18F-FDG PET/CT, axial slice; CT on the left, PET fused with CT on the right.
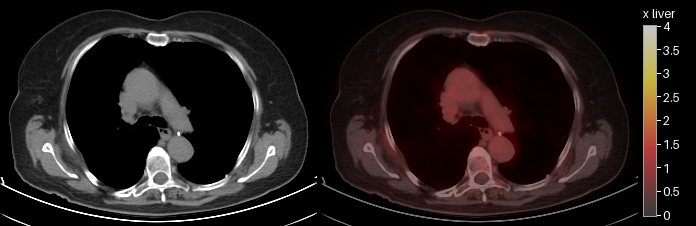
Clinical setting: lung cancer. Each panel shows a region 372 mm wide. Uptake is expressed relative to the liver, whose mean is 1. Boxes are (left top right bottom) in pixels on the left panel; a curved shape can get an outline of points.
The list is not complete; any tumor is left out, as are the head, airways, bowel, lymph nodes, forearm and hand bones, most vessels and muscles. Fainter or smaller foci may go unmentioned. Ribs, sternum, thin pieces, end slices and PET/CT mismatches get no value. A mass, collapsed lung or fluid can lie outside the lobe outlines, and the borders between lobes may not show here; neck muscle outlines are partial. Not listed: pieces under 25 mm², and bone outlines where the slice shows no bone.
Thoracic level.
Outlined structures:
Left lower lobe: (179 135 240 183); mean uptake 0.1 times the liver's
Right lower lobe: (89 126 158 188); mean uptake 0.2 times the liver's
Left upper lobe: (145 43 252 147); mean uptake 0.1 times the liver's
Right upper lobe: (66 35 152 165); mean uptake 0.2 times the liver's
Aorta: (125 69 158 102) and (167 136 193 161); mean uptake 0.7 times the liver's
Pulmonary artery: (162 94 189 129)
Left deep back muscles: (166 189 189 199)
Right deep back muscles: (138 190 159 201)
Left scapula: (238 146 274 181)
Right scapula: (43 143 77 177)
Sternum: (147 33 169 45)
Vertebrae (parts of two levels): (153 148 161 150) and outline 152,150 162,150 167,155 170,176 186,184 187,190 172,185 162,190 148,188 133,195 136,188 148,179 147,158 and (161 194 164 200)
Right ribs: (71 43 93 72) and (65 125 73 150) and (86 171 97 185) and (114 187 135 196)
Left ribs: (230 55 243 71) and (253 93 257 111) and (236 140 249 166) and (195 180 224 190)